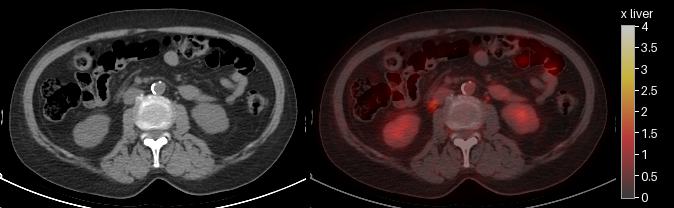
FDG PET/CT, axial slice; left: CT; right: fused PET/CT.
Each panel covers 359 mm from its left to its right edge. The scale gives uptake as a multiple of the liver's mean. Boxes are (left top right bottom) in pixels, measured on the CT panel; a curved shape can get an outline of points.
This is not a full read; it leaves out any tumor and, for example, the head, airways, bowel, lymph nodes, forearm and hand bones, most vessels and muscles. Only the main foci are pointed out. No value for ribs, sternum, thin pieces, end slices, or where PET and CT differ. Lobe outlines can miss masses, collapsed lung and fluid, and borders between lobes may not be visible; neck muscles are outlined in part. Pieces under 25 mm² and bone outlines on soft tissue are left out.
Abdominal level.
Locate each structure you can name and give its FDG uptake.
Outlined structures:
Left kidney: (191 104 228 133); about 1.0 x liver
Right kidney: (73 114 109 146); about 1.1 x liver
Aorta: (151 82 164 94)
IVC: (123 89 140 104)
Left paraspinal muscles: (161 141 210 177); about 0.2 x liver
Right paraspinal muscles: (104 146 150 180); about 0.3 x liver
Left psoas muscle: (176 105 188 132)
Right psoas muscle: (122 110 133 137)
Vertebra: outline 162,138 165,138 166,142 158,149 158,166 154,166 153,151 144,141 145,139 156,141